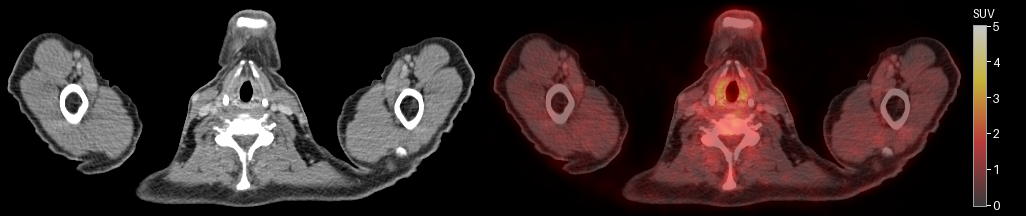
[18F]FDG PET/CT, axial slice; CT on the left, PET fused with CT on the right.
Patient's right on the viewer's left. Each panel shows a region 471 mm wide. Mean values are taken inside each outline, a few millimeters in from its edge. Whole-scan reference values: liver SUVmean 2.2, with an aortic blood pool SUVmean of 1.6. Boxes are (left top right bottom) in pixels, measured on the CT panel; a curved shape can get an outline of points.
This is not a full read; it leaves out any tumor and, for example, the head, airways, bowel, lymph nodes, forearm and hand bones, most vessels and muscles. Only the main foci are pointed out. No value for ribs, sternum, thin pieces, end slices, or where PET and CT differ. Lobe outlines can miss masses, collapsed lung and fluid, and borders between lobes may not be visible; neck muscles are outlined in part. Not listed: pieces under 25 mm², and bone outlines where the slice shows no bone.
Level of the lower cervical spine.
Anatomy and uptake:
- Right thyroid lobe: (216 99 221 106)
- Left deep back muscles (part): (253 150 279 179); SUVmean about 1.0
- Right deep back muscles (part): (207 150 235 177); SUVmean about 1.1
- Left humerus: (395 88 423 129); SUVmean about 0.5
- Right humerus: (60 84 87 124); SUVmean about 0.6
- Left scapula: (397 148 405 154)
- Cervical vertebrae (parts of two levels): outline 264,115 267,115 266,119 259,125 265,133 272,133 272,140 254,148 250,159 248,152 260,136 259,132 233,132 230,135 243,150 243,160 233,146 216,142 217,135 222,133 214,127 226,132 230,124 225,120 259,120 and (265 124 275 129) and (237 172 249 188); SUVmean about 1.9